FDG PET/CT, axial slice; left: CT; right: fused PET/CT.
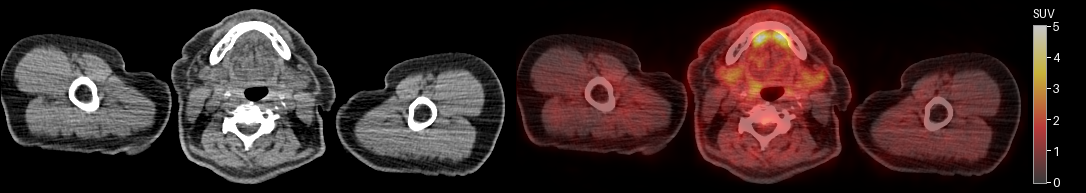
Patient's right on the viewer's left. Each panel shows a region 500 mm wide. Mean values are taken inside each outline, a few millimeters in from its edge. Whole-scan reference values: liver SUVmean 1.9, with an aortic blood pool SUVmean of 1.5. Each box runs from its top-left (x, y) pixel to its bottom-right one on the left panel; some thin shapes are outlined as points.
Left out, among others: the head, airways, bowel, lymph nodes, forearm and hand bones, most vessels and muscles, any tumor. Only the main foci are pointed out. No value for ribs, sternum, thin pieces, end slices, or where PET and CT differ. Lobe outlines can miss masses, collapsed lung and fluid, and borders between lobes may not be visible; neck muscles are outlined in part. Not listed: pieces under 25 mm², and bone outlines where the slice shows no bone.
Level of the middle cervical spine.
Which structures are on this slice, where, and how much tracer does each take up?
On this slice:
Left humerus: (408, 97) to (436, 130); SUVmean 0.5
Right humerus: (69, 76) to (98, 111); SUVmean 0.8
Cervical vertebra: outline (254, 105) (260, 111) (270, 110) (279, 116) (273, 120) (271, 130) (261, 133) (251, 142) (248, 152) (244, 150) (243, 140) (233, 130) (223, 132) (223, 122) (226, 117) (231, 119) (234, 116) (231, 111) (238, 107) (248, 111); SUVmean 1.5
Focal uptake at the level of the middle of the neck, over 4 cm in front of the spine, near the midline, at (236, 30) to (274, 48): peak above SUV 5, the top of the scale. Focal uptake at the level of the middle of the neck, near the midline, in front of the spine, at (235, 82) to (245, 92): peak SUV 3.2 in this picture. A focus of increased uptake lies at the level of the middle of the neck, right of the midline, in front of the spine, at (212, 70) to (222, 80); peak SUV 2.8 in this picture.